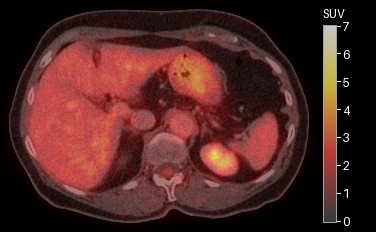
PET/CT with FDG, axial view; fused image.
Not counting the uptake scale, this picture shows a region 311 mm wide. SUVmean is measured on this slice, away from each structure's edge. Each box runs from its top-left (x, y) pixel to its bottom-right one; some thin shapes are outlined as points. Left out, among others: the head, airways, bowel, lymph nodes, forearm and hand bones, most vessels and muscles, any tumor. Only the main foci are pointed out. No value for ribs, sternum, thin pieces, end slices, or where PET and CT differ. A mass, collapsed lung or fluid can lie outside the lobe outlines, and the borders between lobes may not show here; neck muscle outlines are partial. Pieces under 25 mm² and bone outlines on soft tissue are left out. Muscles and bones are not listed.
Abdomen.
Left adrenal: (202, 123) to (210, 134). Right adrenal at (125, 126) to (139, 134). The left kidney is at (200, 144) to (236, 174), mean SUV 3.6, above the liver. Liver, (29, 41) to (190, 189), mean SUV 2.4. Spleen (226, 113) to (278, 169): mean SUV 2.1, similar to the liver. Stomach with its contents (168, 50) to (224, 106): mean SUV 3.0, above the liver. Aorta, (169, 113) to (193, 135), mean SUV 2.1, similar to the liver. IVC, (131, 110) to (155, 129), mean SUV 1.6, below the liver. Portal or splenic vein: (108, 103) to (128, 115).
Increased uptake in or close to the left kidney lies at (210, 151) to (219, 161) and (221, 160) to (227, 165); brightest of these: SUV up to 5.1 here.